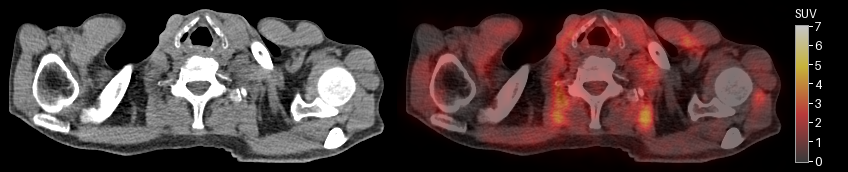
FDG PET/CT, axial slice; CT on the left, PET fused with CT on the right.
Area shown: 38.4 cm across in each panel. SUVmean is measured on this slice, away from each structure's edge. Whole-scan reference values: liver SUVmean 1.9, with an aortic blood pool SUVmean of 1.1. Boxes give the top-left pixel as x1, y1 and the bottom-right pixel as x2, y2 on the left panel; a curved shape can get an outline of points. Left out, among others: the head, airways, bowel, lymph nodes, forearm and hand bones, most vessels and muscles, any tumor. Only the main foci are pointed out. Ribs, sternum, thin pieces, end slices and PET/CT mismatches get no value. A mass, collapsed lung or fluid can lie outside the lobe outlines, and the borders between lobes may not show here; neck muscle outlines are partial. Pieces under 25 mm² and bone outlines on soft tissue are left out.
Level of the thoracic inlet.
| Structure | Location | Uptake |
|---|---|---|
| left deep back muscles | x1=206 y1=102 x2=234 y2=131 | SUVmean 1.0 |
| right deep back muscles | x1=161 y1=99 x2=189 y2=128 | SUVmean 1.2 away from the focus |
| left clavicle | x1=252 y1=43 x2=272 y2=73 | SUVmean 1.1 |
| right clavicle | x1=81 y1=66 x2=130 y2=122 | SUVmean 0.8 |
| left humerus | x1=316 y1=66 x2=355 y2=108 | SUVmean 0.3 |
| right humerus | x1=33 y1=53 x2=78 y2=113 | SUVmean 0.6 |
| left scapula | x1=291 y1=94 x2=338 y2=119 and x1=325 y1=128 x2=346 y2=147 | SUVmean 0.4 |
| right scapula | x1=34 y1=111 x2=68 y2=131 | SUVmean 0.9 |
| vertebrae (parts of two levels) | outline 196,56 215,60 217,68 214,72 228,75 231,80 214,76 216,82 225,86 225,91 212,94 206,100 200,115 202,127 193,127 195,106 185,96 173,93 169,84 158,84 171,79 175,85 187,59 and x1=229 y1=89 x2=240 y2=101 | SUVmean 1.1 |
A focus of increased uptake lies in the lower neck, left of the midline, at x1=240 y1=103 x2=254 y2=128; peak SUV 4.2 in this picture. There is a focus of increased uptake at the edge of the right deep back muscles (peak SUV 3.9 in this picture), at x1=155 y1=85 x2=172 y2=124. A focus of increased uptake lies in the lower neck, left of the midline, at x1=285 y1=36 x2=296 y2=47; peak SUV 3.3 in this picture. A focus of increased uptake lies in the lower neck, right of the midline, at x1=164 y1=28 x2=178 y2=47; peak SUV 3.0 in this picture. There is a focus of increased uptake in the lower neck, left of the midline, next to the left clavicle (peak SUV 3.0 in this picture), at x1=249 y1=64 x2=257 y2=76. There is a focus of increased uptake at the level of the lower neck, 16 cm left of the midline (peak SUV 2.8 in this picture), at x1=360 y1=94 x2=365 y2=99.